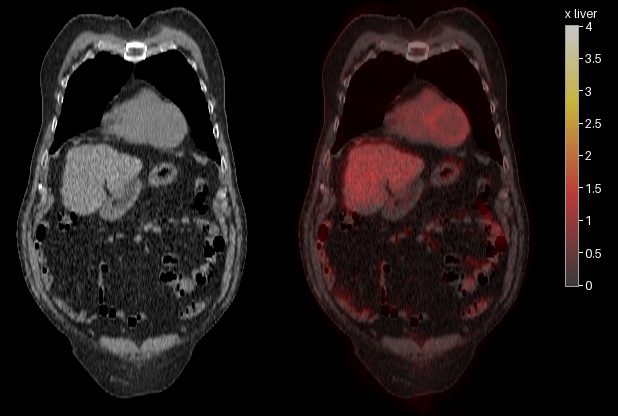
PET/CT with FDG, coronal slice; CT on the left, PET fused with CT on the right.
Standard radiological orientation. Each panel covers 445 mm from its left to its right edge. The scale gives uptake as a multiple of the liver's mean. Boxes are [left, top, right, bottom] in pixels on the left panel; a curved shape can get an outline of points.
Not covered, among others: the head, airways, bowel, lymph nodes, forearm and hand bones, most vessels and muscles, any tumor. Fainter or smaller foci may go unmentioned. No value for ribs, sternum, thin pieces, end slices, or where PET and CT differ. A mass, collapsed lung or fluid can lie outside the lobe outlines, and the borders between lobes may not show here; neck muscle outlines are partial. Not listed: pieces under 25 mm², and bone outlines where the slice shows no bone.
The plane lies in the front part of the trunk.
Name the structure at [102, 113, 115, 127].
Right atrium.
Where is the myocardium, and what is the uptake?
At [146, 103, 188, 149]; mean uptake 0.9 times the liver's.
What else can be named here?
Left upper lobe: outline 168,50 176,50 177,53 180,53 196,75 199,90 202,91 202,96 207,106 216,149 202,149 201,146 197,146 192,137 189,119 179,103 170,99 166,93 162,93 156,87 156,84 151,83 146,77 140,77 139,74 135,74 135,69 139,63 143,62 143,59 151,59 152,56 167,53; mean uptake 0.1 times the liver's
Right ribs: [62, 78, 68, 87] and [58, 94, 62, 102] and [52, 119, 55, 130] and [42, 150, 47, 165]
Right middle lobe: [50, 91, 116, 152]; mean uptake 0.1 times the liver's
Liver: [60, 144, 142, 215]; mean uptake on this slice 0.9 times the whole liver's mean
Stomach: [100, 178, 142, 221] and [149, 163, 176, 187]; mean uptake 0.4 times the liver's
Left lower lobe: [208, 150, 219, 162]
Right ventricle: [113, 88, 162, 143]; mean uptake 0.6 times the liver's
Sternum: [124, 41, 146, 62]
Left ventricle: [155, 109, 182, 143]; mean uptake 0.7 times the liver's
Left ribs: [189, 63, 196, 68] and [200, 81, 205, 93] and [208, 103, 212, 112] and [213, 125, 218, 137] and [221, 156, 226, 171]
Right upper lobe: [66, 53, 131, 93]; mean uptake 0.1 times the liver's